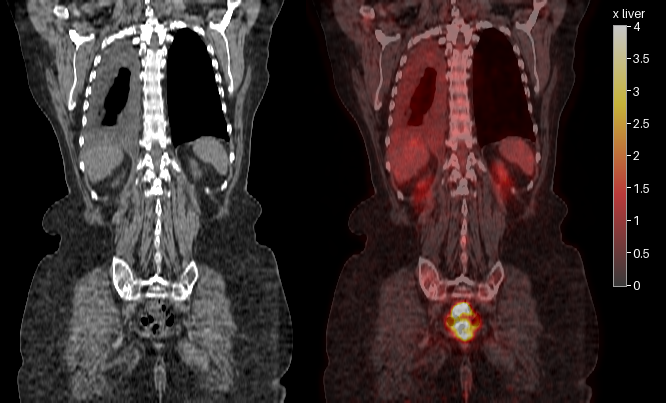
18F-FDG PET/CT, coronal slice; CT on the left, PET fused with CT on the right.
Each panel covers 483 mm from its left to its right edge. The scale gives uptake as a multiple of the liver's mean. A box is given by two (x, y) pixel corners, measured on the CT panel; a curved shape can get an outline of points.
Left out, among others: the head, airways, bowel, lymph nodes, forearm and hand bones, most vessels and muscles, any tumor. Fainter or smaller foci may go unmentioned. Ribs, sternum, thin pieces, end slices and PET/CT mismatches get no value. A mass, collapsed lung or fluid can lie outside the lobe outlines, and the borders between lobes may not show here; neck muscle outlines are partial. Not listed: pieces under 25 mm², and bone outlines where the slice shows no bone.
The plane lies in the back part of the trunk.
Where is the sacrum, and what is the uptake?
At (128, 269)-(168, 299) and (172, 284)-(185, 299); mean uptake 0.7 times the liver's.
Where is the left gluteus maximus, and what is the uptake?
At (180, 269)-(232, 386); mean uptake 0.3 times the liver's.
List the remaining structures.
Spleen: (194, 137)-(226, 174); mean uptake 0.9 times the liver's
Left kidney: (191, 162)-(199, 174)
Right scapula: outline (70, 28) (72, 28) (73, 31) (76, 31) (77, 34) (80, 34) (81, 37) (91, 37) (92, 34) (93, 37) (93, 40) (89, 40) (88, 43) (81, 43) (74, 56) (75, 83) (72, 91) (72, 99) (74, 103) (73, 108) (69, 108) (69, 100) (70, 91) (72, 90) (74, 83) (73, 56) (76, 52) (76, 47) (71, 40) and (54, 6)-(67, 18); mean uptake 0.4 times the liver's
Right lower lobe: (103, 69)-(129, 124)
Left upper lobe: (177, 28)-(198, 40)
Right gluteus maximus: (69, 269)-(135, 399); mean uptake 0.3 times the liver's
Left deep back muscles: (162, 181)-(195, 277) and (151, 0)-(168, 21); mean uptake 0.3 times the liver's
Right ribs: outline (125, 28) (132, 28) (131, 33) (128, 33) (127, 36) (114, 36) (113, 40) (111, 40) (110, 43) (107, 43) (106, 46) (103, 46) (102, 49) (102, 44) (103, 41) (106, 40) (106, 37) (112, 37) (113, 34) (118, 34) (119, 31) (124, 31) and (133, 37)-(138, 43) and (139, 47)-(145, 55) and (94, 56)-(99, 65) and (89, 72)-(94, 80) and (86, 87)-(89, 96) and (84, 100)-(87, 111) and (83, 116)-(85, 127) and (79, 137)-(82, 146) and (137, 159)-(143, 168) and (80, 162)-(83, 171) and (92, 191)-(96, 199)
Left ribs: (172, 22)-(184, 27) and (194, 25)-(204, 36) and (166, 34)-(172, 40) and (207, 44)-(212, 52) and (163, 47)-(166, 55) and (213, 59)-(217, 68) and (163, 59)-(164, 65) and (216, 75)-(220, 83) and (218, 87)-(223, 96) and (222, 103)-(225, 111) and (227, 125)-(231, 133) and (167, 137)-(168, 143) and (230, 153)-(234, 161) and (172, 159)-(178, 171) and (221, 181)-(226, 190)
Right ilium: (113, 256)-(132, 296); mean uptake 0.7 times the liver's
Left scapula: outline (228, 0) (239, 0) (239, 5) (236, 5) (235, 6) (235, 8) (233, 8) (232, 9) (232, 11) (231, 12) (231, 15) (229, 19) (228, 24) (226, 25) (225, 30) (223, 31) (223, 33) (225, 37) (225, 40) (227, 44) (227, 49) (228, 50) (228, 65) (229, 66) (229, 71) (231, 75) (231, 80) (232, 81) (232, 90) (231, 91) (231, 93) (230, 93) (230, 91) (229, 90) (229, 84) (230, 83) (230, 81) (229, 80) (229, 75) (228, 74) (228, 56) (226, 52) (226, 44) (224, 40) (224, 37) (222, 36) (222, 34) (221, 33) (218, 33) (218, 31) (217, 30) (215, 30) (215, 28) (214, 27) (210, 27) (210, 25) (218, 25) (219, 24) (219, 22) (221, 22) (222, 21) (222, 19) (224, 18) (224, 16) (226, 15) (226, 12) (228, 8); mean uptake 0.3 times the liver's
Right deep back muscles: (117, 191)-(154, 277) and (125, 0)-(143, 24); mean uptake 0.3 times the liver's
Left ilium: (181, 262)-(197, 296); mean uptake 0.6 times the liver's
Vertebrae (parts of 18 levels): (145, 0)-(149, 2) and (145, 6)-(152, 18) and (144, 19)-(157, 27) and (155, 22)-(171, 33) and (133, 25)-(152, 36) and (159, 34)-(163, 43) and (141, 37)-(149, 43) and (146, 50)-(162, 65) and (143, 62)-(160, 77) and (143, 78)-(160, 90) and (144, 91)-(162, 105) and (143, 103)-(163, 118) and (144, 119)-(165, 133) and (143, 134)-(165, 149) and (144, 153)-(152, 168) and (161, 153)-(169, 177) and (143, 169)-(149, 180) and (165, 169)-(169, 180) and (150, 178)-(162, 193) and (144, 191)-(148, 196) and (155, 200)-(160, 215) and (155, 219)-(160, 233) and (155, 237)-(159, 246) and (155, 253)-(160, 261); mean uptake 0.8 times the liver's
Left lower lobe: (167, 37)-(227, 146); mean uptake 0.3 times the liver's
Liver: (85, 147)-(122, 180); here 1.0 times the whole liver's mean
There is also increased uptake at (141, 303)-(172, 340) (peak over 4 x liver, where the scale ends).